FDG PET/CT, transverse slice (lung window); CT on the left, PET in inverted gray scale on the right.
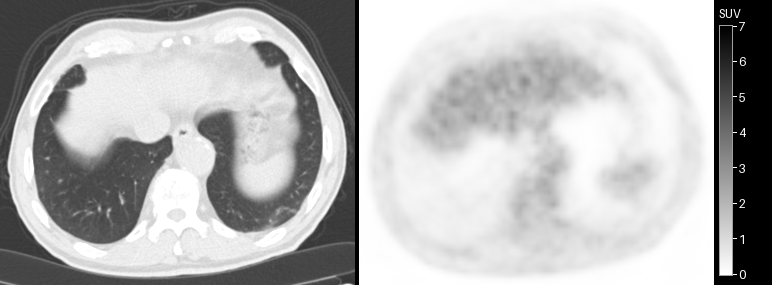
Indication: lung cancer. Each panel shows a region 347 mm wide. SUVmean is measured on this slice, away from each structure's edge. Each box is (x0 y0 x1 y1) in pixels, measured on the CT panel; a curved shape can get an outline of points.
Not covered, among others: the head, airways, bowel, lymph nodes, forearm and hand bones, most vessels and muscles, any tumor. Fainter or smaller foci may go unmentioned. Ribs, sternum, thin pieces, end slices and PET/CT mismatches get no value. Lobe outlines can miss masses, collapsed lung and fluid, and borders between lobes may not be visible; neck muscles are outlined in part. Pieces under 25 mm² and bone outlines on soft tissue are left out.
Lower chest and upper abdomen.
Liver, (61 58 199 143), SUVmean 2.2. Left lower lobe outline 286,64 293,67 316,99 322,129 321,162 310,191 290,219 261,231 237,231 220,219 209,198 206,181 214,166 215,149 214,144 198,131 195,113 217,109 234,113 234,175 237,185 252,198 274,195 291,177 294,168 291,141 298,126 294,115 297,99 282,74 282,66: SUVmean 0.3, well below the liver. Right lower lobe (32 89 173 243): SUVmean 0.4, well below the liver. The right middle lobe is at (54 64 84 89). The left upper lobe is at (254 41 290 66). Spleen, (242 152 288 192), SUVmean 1.4, below the liver. The stomach is at (245 129 265 155) and (246 118 259 123) and (246 92 253 98). Right ventricle: (186 86 205 97). Aorta, (175 136 214 174), SUVmean 1.4, below the liver. Inferior vena cava (134 112 170 142): SUVmean 1.7, below the liver. Left deep back muscles, (183 230 242 255), SUVmean 0.9. Right deep back muscles, (118 232 173 260), SUVmean 0.7. The vertebrae (parts of two levels) are at (149 169 205 240) and (174 243 180 254), SUVmean 1.7. The right ribs are at (31 81 53 114) and (24 147 33 180) and (32 201 48 226) and (126 222 145 240) and (74 243 104 257). The left ribs are at (295 63 317 92) and (323 126 331 160) and (308 183 321 211) and (214 221 236 237) and (257 227 285 245).